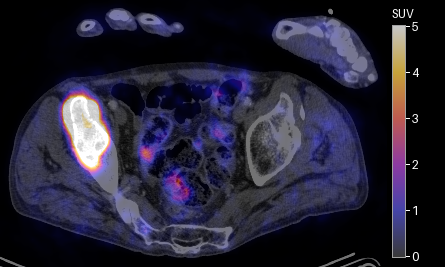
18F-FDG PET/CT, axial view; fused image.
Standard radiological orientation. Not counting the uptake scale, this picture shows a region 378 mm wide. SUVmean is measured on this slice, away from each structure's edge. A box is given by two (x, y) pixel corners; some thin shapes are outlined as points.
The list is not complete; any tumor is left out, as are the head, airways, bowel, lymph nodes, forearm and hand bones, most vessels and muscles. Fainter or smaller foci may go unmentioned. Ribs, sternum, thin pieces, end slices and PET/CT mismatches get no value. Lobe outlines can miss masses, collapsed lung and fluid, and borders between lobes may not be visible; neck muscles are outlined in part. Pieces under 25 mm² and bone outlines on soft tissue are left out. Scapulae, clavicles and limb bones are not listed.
The slice passes through the pelvis.
The left iliac artery is at (243, 98)-(251, 106). The right iliac artery is at (109, 101)-(116, 109). Left iliac vein at (234, 105)-(247, 123). The right iliac vein is at (115, 109)-(127, 124). Left gluteus maximus, outline (349, 170) (354, 173) (354, 186) (347, 198) (308, 204) (262, 226) (244, 241) (237, 243) (232, 240) (243, 224) (283, 193), SUVmean about 0.3. Right gluteus maximus, outline (21, 179) (40, 189) (57, 190) (88, 202) (125, 224) (141, 239) (141, 243) (38, 208) (21, 194), SUVmean about 0.4. Left gluteus medius, (309, 101)-(351, 175) and (285, 175)-(294, 183), SUVmean about 0.6. The right gluteus medius is at (18, 112)-(57, 184), SUVmean about 0.3. Left gluteus minimus outline (306, 101) (313, 104) (318, 121) (318, 144) (301, 169) (280, 175) (302, 141): SUVmean about 0.4. Right gluteus minimus, outline (52, 102) (57, 102) (60, 107) (62, 140) (74, 160) (87, 170) (90, 181) (63, 168) (46, 148) (46, 121), SUVmean about 0.2. The left iliopsoas is at outline (285, 78) (290, 79) (291, 88) (283, 91) (270, 109) (246, 123) (245, 118) (252, 105) (264, 98) (275, 82), SUVmean about 0.1. The right iliopsoas is at outline (72, 85) (90, 90) (104, 102) (113, 119) (113, 137) (109, 137) (95, 120) (86, 99) (69, 91). The left hip bone is at (246, 93)-(299, 184), SUVmean about 0.1. The right hip bone is at outline (75, 96) (85, 99) (88, 114) (113, 142) (117, 184) (131, 201) (127, 221) (118, 214) (112, 196) (75, 155) (74, 127) (69, 109), SUVmean about 0.3 outside the focus. The sacrum is at (131, 202)-(231, 252), SUVmean about 0.2.
Increased uptake at the edge of the right hip bone covers (63, 96)-(108, 167) (peak over SUV 5, where the scale ends).